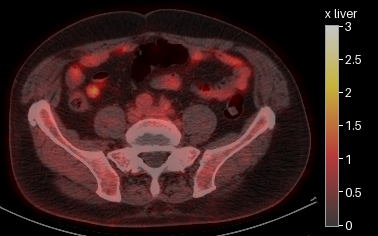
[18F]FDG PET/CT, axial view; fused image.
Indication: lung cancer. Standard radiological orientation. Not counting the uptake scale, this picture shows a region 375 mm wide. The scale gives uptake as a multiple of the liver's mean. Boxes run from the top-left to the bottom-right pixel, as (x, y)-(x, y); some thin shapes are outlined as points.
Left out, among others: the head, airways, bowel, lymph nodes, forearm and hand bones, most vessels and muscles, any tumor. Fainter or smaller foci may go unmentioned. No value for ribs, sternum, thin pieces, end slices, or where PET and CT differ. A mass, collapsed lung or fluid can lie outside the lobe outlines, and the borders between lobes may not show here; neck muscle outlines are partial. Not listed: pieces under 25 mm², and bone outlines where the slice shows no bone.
Pelvic level.
Left common iliac artery at (159, 97)-(170, 109). Right common iliac artery: (136, 94)-(151, 108). The left common iliac vein is at (143, 106)-(165, 117). Right common iliac vein at (127, 108)-(141, 122). The left deep back muscles are at (162, 177)-(189, 202), mean uptake 0.3 times the liver's. The right deep back muscles are at (122, 176)-(149, 204), mean uptake 0.3 times the liver's. Right gluteus maximus, (54, 180)-(95, 202), mean uptake 0.3 times the liver's. Left gluteus medius, (218, 133)-(270, 181), mean uptake 0.3 times the liver's. The right gluteus medius is at outline (34, 129) (39, 130) (55, 146) (84, 166) (92, 175) (93, 184) (89, 187) (83, 186) (46, 165) (39, 157) (33, 142), mean uptake 0.5 times the liver's. The left psoas is at (182, 106)-(214, 139), mean uptake 0.3 times the liver's. Left iliacus at outline (249, 120) (250, 122) (245, 130) (234, 140) (219, 146) (212, 145) (215, 141) (230, 133) (239, 132). Right psoas, (95, 107)-(124, 137), mean uptake 0.4 times the liver's. Right iliacus at outline (59, 123) (81, 139) (95, 141) (100, 145) (94, 149) (85, 149) (74, 144) (63, 134). The left ilium is at outline (265, 107) (273, 113) (272, 127) (264, 130) (219, 166) (214, 175) (212, 190) (198, 197) (193, 196) (194, 178) (204, 153) (238, 140), mean uptake 0.6 times the liver's. Right ilium outline (42, 100) (48, 104) (58, 130) (70, 144) (83, 151) (103, 154) (118, 177) (119, 201) (100, 196) (97, 193) (97, 180) (90, 169) (52, 140) (37, 123) (30, 123) (29, 109): mean uptake 0.7 times the liver's. Sacrum outline (134, 145) (171, 146) (177, 149) (192, 147) (198, 150) (198, 154) (190, 164) (182, 168) (164, 167) (157, 175) (154, 186) (152, 176) (141, 166) (138, 165) (135, 170) (122, 170) (107, 156) (112, 151): mean uptake 0.5 times the liver's. Vertebra, (126, 119)-(179, 142) and (170, 167)-(176, 170), mean uptake 0.6 times the liver's.